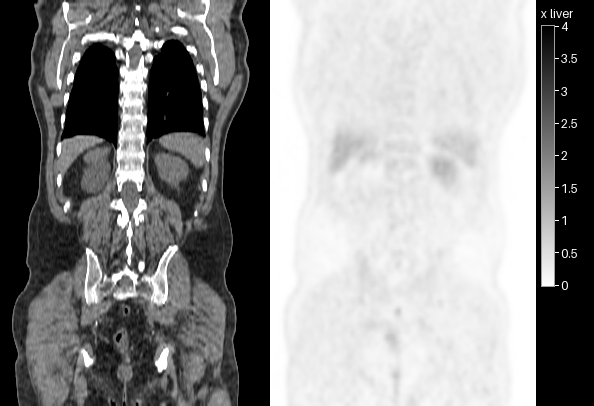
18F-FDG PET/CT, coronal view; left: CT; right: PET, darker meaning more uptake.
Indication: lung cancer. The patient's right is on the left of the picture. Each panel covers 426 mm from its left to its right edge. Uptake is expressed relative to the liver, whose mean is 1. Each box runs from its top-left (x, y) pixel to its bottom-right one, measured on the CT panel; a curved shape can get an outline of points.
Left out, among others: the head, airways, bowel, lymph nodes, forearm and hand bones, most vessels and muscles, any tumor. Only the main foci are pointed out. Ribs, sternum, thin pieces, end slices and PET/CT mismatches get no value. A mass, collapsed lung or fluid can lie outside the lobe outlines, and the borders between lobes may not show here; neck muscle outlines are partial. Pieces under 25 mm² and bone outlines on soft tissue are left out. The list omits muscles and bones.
The plane lies in the back part of the trunk.
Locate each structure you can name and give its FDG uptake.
Left kidney (155, 153) to (188, 183): mean uptake 1.0 times the liver's. Right kidney: (84, 147) to (107, 174). The liver is at (59, 137) to (100, 171), here 1.0 times the whole liver's mean. The left lower lobe is at (148, 41) to (203, 140), mean uptake 0.3 times the liver's. The right lower lobe is at (62, 53) to (118, 143), mean uptake 0.4 times the liver's. Right upper lobe: (81, 44) to (109, 61). The spleen is at (160, 131) to (203, 165), mean uptake 0.7 times the liver's.